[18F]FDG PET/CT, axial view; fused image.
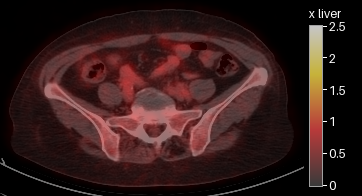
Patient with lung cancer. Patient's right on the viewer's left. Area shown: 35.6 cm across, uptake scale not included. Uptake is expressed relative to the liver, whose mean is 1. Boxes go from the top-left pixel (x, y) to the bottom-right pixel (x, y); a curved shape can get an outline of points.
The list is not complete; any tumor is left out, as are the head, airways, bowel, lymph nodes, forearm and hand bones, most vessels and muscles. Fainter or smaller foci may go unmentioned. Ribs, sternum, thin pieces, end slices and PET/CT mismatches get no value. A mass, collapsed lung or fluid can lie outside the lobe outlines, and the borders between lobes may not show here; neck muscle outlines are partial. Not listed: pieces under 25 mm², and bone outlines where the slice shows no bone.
Pelvic level.
On this slice:
Left iliac artery: (178, 83) to (186, 92)
Right iliac artery: (121, 79) to (132, 88)
Left iliac vein: (166, 86) to (185, 101)
Right iliac vein: (122, 89) to (132, 101)
Left deep back muscles: (162, 143) to (185, 159); mean uptake 0.2 times the liver's
Right deep back muscles: (122, 141) to (153, 162); mean uptake 0.3 times the liver's
Left gluteus maximus: (210, 132) to (237, 150)
Right gluteus maximus: (80, 143) to (100, 156)
Left gluteus medius: (213, 87) to (261, 135); mean uptake 0.2 times the liver's
Right gluteus medius: outline (51, 100) (63, 103) (80, 114) (94, 128) (99, 142) (94, 143) (65, 125) (51, 109); mean uptake 0.3 times the liver's
Left psoas: (188, 80) to (213, 100); mean uptake 0.2 times the liver's
Left iliacus: outline (238, 82) (240, 82) (239, 85) (222, 100) (212, 106) (205, 106) (206, 103)
Right psoas: (98, 84) to (121, 104); mean uptake 0.3 times the liver's
Right iliacus: (74, 97) to (105, 115)
Left ilium: outline (261, 67) (266, 72) (265, 83) (245, 90) (226, 105) (211, 124) (209, 141) (199, 154) (193, 155) (190, 147) (192, 129) (208, 110) (222, 103) (249, 78) (255, 68); mean uptake 0.5 times the liver's
Right ilium: outline (47, 83) (55, 83) (73, 101) (100, 117) (118, 136) (117, 160) (108, 157) (102, 149) (100, 135) (88, 118) (66, 102) (45, 94); mean uptake 0.5 times the liver's
Sacrum: (106, 105) to (201, 148); mean uptake 0.5 times the liver's